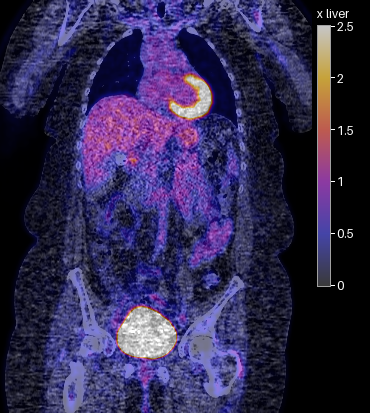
PET/CT with FDG, coronal view; PET fused with CT.
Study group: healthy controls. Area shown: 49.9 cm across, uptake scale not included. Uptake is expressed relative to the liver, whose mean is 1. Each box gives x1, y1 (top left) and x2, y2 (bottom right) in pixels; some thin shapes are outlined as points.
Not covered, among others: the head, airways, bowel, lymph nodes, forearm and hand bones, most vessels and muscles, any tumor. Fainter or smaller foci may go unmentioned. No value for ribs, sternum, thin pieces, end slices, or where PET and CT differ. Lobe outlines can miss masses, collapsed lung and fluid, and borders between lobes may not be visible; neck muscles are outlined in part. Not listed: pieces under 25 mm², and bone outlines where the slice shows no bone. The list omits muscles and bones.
The plane lies in the middle of the trunk.
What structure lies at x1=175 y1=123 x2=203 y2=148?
Stomach, mean uptake 1.0 times the liver's.
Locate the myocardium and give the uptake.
Outline 185,75 194,75 203,79 210,91 210,100 207,107 203,112 196,115 181,115 169,107 170,100 178,108 191,110 198,107 204,100 202,85 198,81 182,80 181,78; above 2.5 times the liver's mean, the top of the scale.
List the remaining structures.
Spleen: x1=225 y1=149 x2=238 y2=176; mean uptake 0.7 times the liver's
Right thyroid lobe: x1=148 y1=0 x2=154 y2=6
Right external iliac vein: x1=112 y1=319 x2=120 y2=330
Urinary bladder: x1=122 y1=341 x2=165 y2=355; peak above 2.5 times the liver's mean, the top of the scale
Left ventricle: x1=171 y1=79 x2=203 y2=109; mean uptake 1.2 times the liver's
Right external iliac artery: x1=113 y1=309 x2=120 y2=318
Left external iliac artery: x1=181 y1=306 x2=184 y2=312
Right atrium: x1=138 y1=75 x2=161 y2=104; mean uptake 0.8 times the liver's
Left atrium: x1=165 y1=81 x2=176 y2=97 and x1=157 y1=78 x2=160 y2=84
Left external iliac vein: x1=177 y1=312 x2=184 y2=327
Right lower lobe: x1=86 y1=100 x2=99 y2=113
Left common iliac artery: x1=161 y1=243 x2=166 y2=254
Aorta: x1=152 y1=42 x2=172 y2=69 and x1=157 y1=201 x2=169 y2=239; mean uptake 0.7 times the liver's
Left thyroid lobe: x1=165 y1=0 x2=170 y2=12
Right common iliac artery: x1=152 y1=243 x2=160 y2=261
Right upper lobe: x1=99 y1=31 x2=141 y2=71; mean uptake 0.2 times the liver's
Inferior vena cava: x1=147 y1=221 x2=153 y2=226
Liver: x1=80 y1=97 x2=184 y2=203; mean uptake on this slice 1.0 times the whole liver's mean
Left lower lobe: x1=206 y1=113 x2=235 y2=123
Left upper lobe: x1=179 y1=31 x2=235 y2=113; mean uptake 0.2 times the liver's
Pulmonary artery: x1=171 y1=51 x2=184 y2=65; mean uptake 0.8 times the liver's
Right middle lobe: x1=89 y1=70 x2=141 y2=100; mean uptake 0.3 times the liver's
Pancreas: x1=135 y1=161 x2=156 y2=194 and x1=174 y1=154 x2=187 y2=164; mean uptake 0.6 times the liver's
On PET there is increased uptake at x1=117 y1=308 x2=175 y2=358, in or next to the urinary bladder (peak above 2.5 times the liver's mean, the top of the scale). The bladder's area of uptake on PET is larger than its outline on the CT.